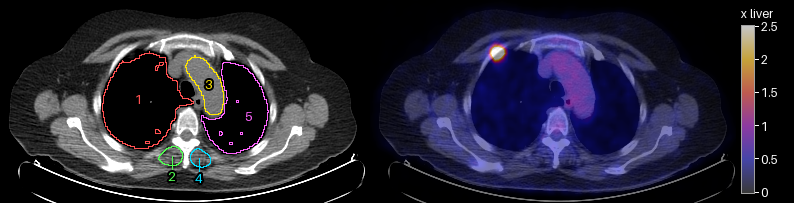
18F-FDG PET/CT, axial slice; CT on the left, PET fused with CT on the right.
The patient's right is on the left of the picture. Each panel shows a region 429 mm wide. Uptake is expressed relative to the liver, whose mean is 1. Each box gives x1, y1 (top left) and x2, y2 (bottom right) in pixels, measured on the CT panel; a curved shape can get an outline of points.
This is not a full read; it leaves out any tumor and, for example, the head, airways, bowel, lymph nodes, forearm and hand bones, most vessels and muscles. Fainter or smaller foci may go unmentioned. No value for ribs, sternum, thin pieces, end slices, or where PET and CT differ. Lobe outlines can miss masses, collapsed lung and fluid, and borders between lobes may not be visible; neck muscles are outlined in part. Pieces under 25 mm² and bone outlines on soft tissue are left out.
Chest.
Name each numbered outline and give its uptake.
1: right upper lobe, mean uptake 0.3 times the liver's
2: right deep back muscles, mean uptake 0.3 times the liver's
3: aorta, mean uptake 0.8 times the liver's
4: left deep back muscles, mean uptake 0.3 times the liver's
5: left upper lobe, mean uptake 0.3 times the liver's
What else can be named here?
Left scapula: outline 294,126 300,127 301,133 293,134 281,152 258,163 253,172 245,173 236,170 239,167 248,167 264,156 280,150 285,145
Right scapula: outline 70,117 80,120 86,138 94,146 114,160 129,162 132,168 109,170 102,167 102,155 84,140 77,127 68,124 67,120
Sternum: x1=161 y1=34 x2=213 y2=55
Vertebra: x1=176 y1=111 x2=197 y2=134 and outline 175,138 179,138 184,142 198,141 198,144 188,152 187,164 183,164 185,155 183,150 173,142
Right ribs: x1=109 y1=45 x2=134 y2=72 and x1=94 y1=96 x2=100 y2=114 and x1=104 y1=135 x2=121 y2=150
Left ribs: x1=251 y1=64 x2=263 y2=84 and x1=269 y1=104 x2=275 y2=121 and x1=250 y1=140 x2=267 y2=155
There is a focus of increased uptake in the chest, right of the midline, next to the right upper lobe and a right rib (peak above 2.5 times the liver's mean, the top of the scale), at x1=119 y1=45 x2=135 y2=61.